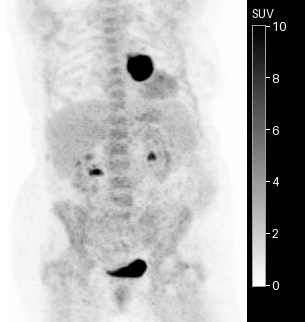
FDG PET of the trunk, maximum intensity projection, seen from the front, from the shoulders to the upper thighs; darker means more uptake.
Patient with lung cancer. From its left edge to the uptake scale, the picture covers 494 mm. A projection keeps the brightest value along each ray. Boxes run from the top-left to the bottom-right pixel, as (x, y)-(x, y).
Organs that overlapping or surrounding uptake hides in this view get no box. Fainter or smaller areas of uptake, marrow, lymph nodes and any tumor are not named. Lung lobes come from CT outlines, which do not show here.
[{"structure": "liver", "location": "(47, 98)-(161, 183)", "uptake": "projected value about SUV 2.5"}, {"structure": "spleen", "location": "(143, 98)-(200, 156)", "uptake": "projected value about SUV 2.2"}, {"structure": "left kidney", "location": "(139, 123)-(177, 187)", "uptake": "peak SUV 9.4 in this picture"}, {"structure": "right kidney", "location": "(66, 141)-(104, 198)", "uptake": "peak above SUV 10, the top of the scale"}, {"structure": "urinary bladder", "location": "(101, 257)-(148, 282)", "uptake": "peak above SUV 10, the top of the scale"}]
Increased uptake in the left lung field, in or next to the left lower lobe covers (123, 52)-(154, 81) (peak above SUV 10, the top of the scale).
There is also increased uptake at (123, 212)-(129, 219) on this projection (peak SUV 4.4 in this picture).